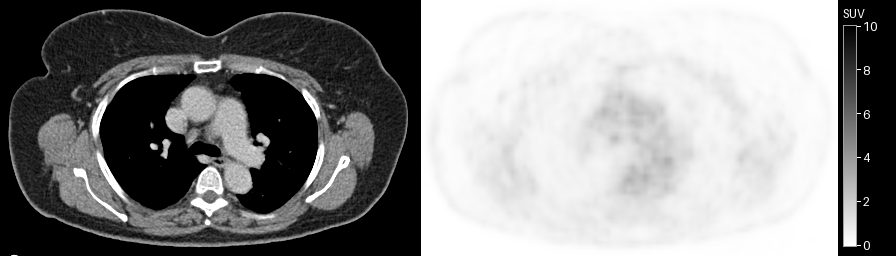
18F-FDG PET/CT, axial view; left: CT; right: PET, darker meaning more uptake.
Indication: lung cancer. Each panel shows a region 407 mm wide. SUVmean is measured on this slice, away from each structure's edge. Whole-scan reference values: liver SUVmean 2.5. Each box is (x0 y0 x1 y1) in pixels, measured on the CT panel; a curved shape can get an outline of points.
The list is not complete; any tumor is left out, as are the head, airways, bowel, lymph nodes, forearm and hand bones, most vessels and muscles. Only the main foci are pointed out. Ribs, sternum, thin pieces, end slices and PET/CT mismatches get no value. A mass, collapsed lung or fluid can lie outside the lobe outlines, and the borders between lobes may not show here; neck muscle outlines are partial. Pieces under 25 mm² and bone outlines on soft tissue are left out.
The slice passes through the chest.
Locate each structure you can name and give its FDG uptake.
[{"structure": "left lower lobe", "location": "(237 173 300 212)", "uptake": "SUVmean 0.6, well below the liver"}, {"structure": "right lower lobe", "location": "outline 199,163 203,165 203,169 193,177 186,192 176,201 156,209 147,206 147,203 175,193 193,175"}, {"structure": "left upper lobe", "location": "(231 74 316 186)", "uptake": "SUVmean 0.5, well below the liver"}, {"structure": "right upper lobe", "location": "(100 76 198 204)", "uptake": "SUVmean 0.5, well below the liver"}, {"structure": "aorta", "location": "(182 86 215 121) and (224 162 252 193)", "uptake": "SUVmean 1.9, below the liver"}, {"structure": "pulmonary artery", "location": "(213 100 261 165)", "uptake": "SUVmean 1.9, below the liver"}, {"structure": "left deep back muscles", "location": "(213 208 244 227)", "uptake": "SUVmean 1.0"}, {"structure": "right deep back muscles", "location": "(176 208 203 226)", "uptake": "SUVmean 1.1"}, {"structure": "left scapula", "location": "(306 156 349 201)"}, {"structure": "right scapula", "location": "(74 168 126 220)"}, {"structure": "sternum", "location": "(194 61 220 72)"}, {"structure": "vertebra", "location": "(195 167 222 194) and (191 199 227 215)", "uptake": "SUVmean 2.4"}, {"structure": "right ribs", "location": "(116 68 155 90) and (93 99 106 136) and (99 154 124 198)"}, {"structure": "left ribs", "location": "(257 66 284 79) and (304 90 320 118) and (305 145 323 189)"}]